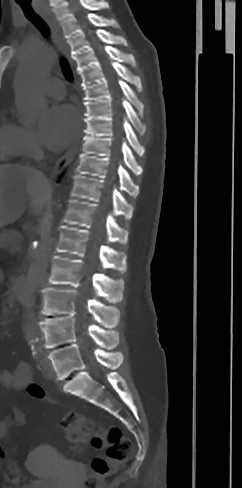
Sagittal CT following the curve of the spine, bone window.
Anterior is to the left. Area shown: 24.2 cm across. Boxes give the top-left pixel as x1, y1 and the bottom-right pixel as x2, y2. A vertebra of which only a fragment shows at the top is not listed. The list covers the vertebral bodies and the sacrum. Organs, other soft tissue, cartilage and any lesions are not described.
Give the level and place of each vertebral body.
T1 at x1=54 y1=4 x2=68 y2=17. The T2 vertebra is at x1=62 y1=18 x2=77 y2=35. T3 at x1=69 y1=35 x2=85 y2=51. T4: x1=76 y1=50 x2=95 y2=68. The T5 vertebra is at x1=81 y1=66 x2=102 y2=83. T6: x1=86 y1=83 x2=107 y2=99. T7 at x1=87 y1=100 x2=110 y2=117. T8 at x1=87 y1=120 x2=110 y2=135. T9: x1=83 y1=138 x2=110 y2=155. T10: x1=79 y1=156 x2=107 y2=176. T11 at x1=72 y1=175 x2=101 y2=200. The T12 vertebra is at x1=66 y1=201 x2=94 y2=227. L1 at x1=59 y1=228 x2=88 y2=253. L2: x1=51 y1=258 x2=80 y2=287. L3 at x1=44 y1=288 x2=74 y2=315. The L4 vertebra is at x1=41 y1=318 x2=74 y2=347. L5 at x1=50 y1=346 x2=83 y2=377. Sacrum and coccyx at x1=63 y1=372 x2=146 y2=477.